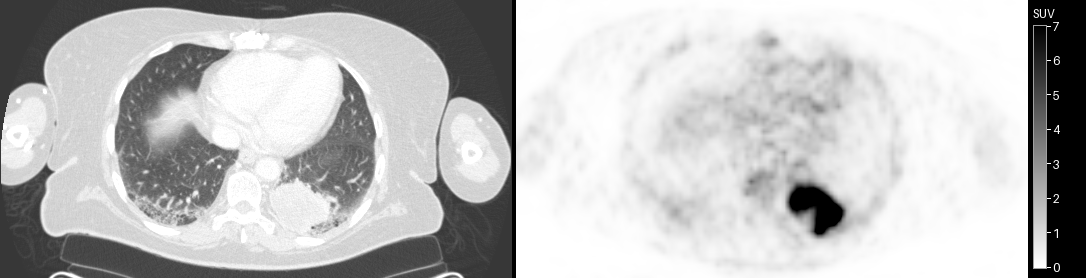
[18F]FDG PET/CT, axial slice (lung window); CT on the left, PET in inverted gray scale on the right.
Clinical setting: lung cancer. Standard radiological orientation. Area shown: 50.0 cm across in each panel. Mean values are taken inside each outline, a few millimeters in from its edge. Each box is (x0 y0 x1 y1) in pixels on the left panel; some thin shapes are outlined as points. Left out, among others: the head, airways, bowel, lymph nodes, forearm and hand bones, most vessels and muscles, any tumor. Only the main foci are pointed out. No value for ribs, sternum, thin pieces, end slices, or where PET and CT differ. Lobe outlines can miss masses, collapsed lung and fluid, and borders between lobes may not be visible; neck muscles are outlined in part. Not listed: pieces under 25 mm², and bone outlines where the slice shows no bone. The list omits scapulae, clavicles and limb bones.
The slice passes through the chest.
[{"structure": "left lower lobe", "location": "(280 137 374 233)", "uptake": "SUVmean about 0.7"}, {"structure": "right lower lobe", "location": "(115 106 237 225)", "uptake": "SUVmean about 0.7"}, {"structure": "right middle lobe", "location": "(115 44 228 140)", "uptake": "SUVmean about 0.3"}, {"structure": "left upper lobe", "location": "(324 66 374 145)", "uptake": "SUVmean about 0.5"}, {"structure": "myocardium", "location": "outline 318,53 327,55 336,63 339,72 336,99 310,136 293,145 278,145 257,125 255,107 289,70 304,58", "uptake": "SUVmean about 1.5"}, {"structure": "right atrium", "location": "(209 94 245 128)", "uptake": "SUVmean about 1.7"}, {"structure": "left ventricle", "location": "(268 61 331 133)", "uptake": "SUVmean about 1.6"}, {"structure": "right ventricle", "location": "(218 53 300 109)", "uptake": "SUVmean about 1.3"}, {"structure": "aorta", "location": "(255 158 279 180)", "uptake": "SUVmean about 1.6"}, {"structure": "inferior vena cava", "location": "(212 126 239 148)", "uptake": "SUVmean about 1.2"}, {"structure": "left deep back muscles", "location": "(248 226 287 250)", "uptake": "SUVmean about 0.6"}, {"structure": "right deep back muscles", "location": "(191 223 237 242)", "uptake": "SUVmean about 0.6"}, {"structure": "sternum", "location": "(236 32 262 48)"}, {"structure": "vertebrae (parts of two levels)", "location": "(212 172 274 233) and (241 229 245 242)", "uptake": "SUVmean about 2.3"}, {"structure": "right ribs", "location": "(149 43 170 57) and (115 80 126 103) and (107 126 114 154) and (114 174 125 200) and (146 223 179 234)"}, {"structure": "left ribs", "location": "(341 61 368 93) and (374 115 380 137) and (375 157 384 182) and (349 201 370 226) and (295 237 320 243)"}]
Increased uptake in the chest, left of the midline, next to the left lower lobe covers (270 180 329 237) (peak over SUV 7, where the scale ends).